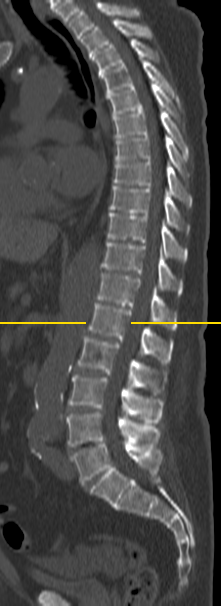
The yellow line on this side view shows where the following axial slice lies.
Level: L1.
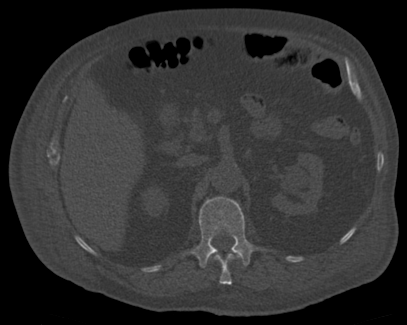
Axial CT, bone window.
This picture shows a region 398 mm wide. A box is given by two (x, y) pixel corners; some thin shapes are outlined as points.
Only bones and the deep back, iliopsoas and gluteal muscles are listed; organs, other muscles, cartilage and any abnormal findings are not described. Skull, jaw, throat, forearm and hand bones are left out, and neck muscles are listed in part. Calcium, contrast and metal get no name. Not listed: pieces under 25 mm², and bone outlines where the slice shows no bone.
Anatomy:
Part of T12: (215, 254)-(231, 284) and (227, 254)-(233, 259)
L1 vertebra: (183, 196)-(266, 267)
Left 9th rib: (352, 90)-(360, 98)
Left 10th rib: (377, 151)-(382, 170)
Left 11th rib: (340, 226)-(356, 242)
Left 12th rib: (286, 256)-(303, 261)
Right 10th rib: (49, 152)-(59, 164)
Right 11th rib: (75, 236)-(94, 253)
Right 12th rib: (141, 265)-(160, 272)
Left deep back muscles: (234, 256)-(310, 290)
Right deep back muscles: (138, 262)-(216, 293)